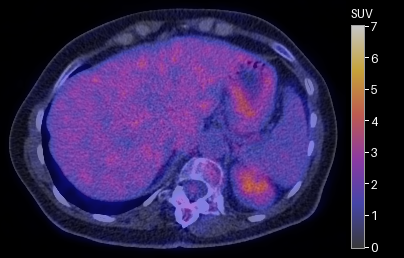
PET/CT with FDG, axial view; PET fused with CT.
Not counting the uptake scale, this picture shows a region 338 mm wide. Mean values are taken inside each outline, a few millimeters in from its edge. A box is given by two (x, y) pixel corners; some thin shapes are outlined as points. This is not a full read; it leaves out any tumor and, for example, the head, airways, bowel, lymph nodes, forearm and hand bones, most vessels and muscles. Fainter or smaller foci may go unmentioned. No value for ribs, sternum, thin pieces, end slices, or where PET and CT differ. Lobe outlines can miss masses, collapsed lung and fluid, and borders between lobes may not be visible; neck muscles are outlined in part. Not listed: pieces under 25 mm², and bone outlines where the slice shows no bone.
Level of the lung bases and upper abdomen.
The left kidney is at (234, 172)-(274, 207), SUVmean 3.2. The liver is at (46, 37)-(248, 200), SUVmean 2.3. Right lower lobe at outline (43, 121) (48, 134) (45, 145) (49, 157) (80, 194) (104, 203) (123, 203) (140, 198) (142, 202) (120, 213) (95, 213) (64, 197) (53, 182) (44, 159). Spleen (240, 87)-(306, 187): SUVmean 1.7. Stomach (224, 54)-(277, 133): SUVmean 2.4. Aorta (198, 134)-(226, 157): SUVmean 1.6. The inferior vena cava is at (170, 140)-(179, 148). Left deep back muscles (195, 215)-(240, 234): SUVmean 0.8. Right deep back muscles, (130, 204)-(169, 227), SUVmean 0.6. Vertebrae (parts of two levels) (178, 158)-(199, 180) and (194, 158)-(223, 213) and (169, 186)-(202, 223): SUVmean 2.1. Right ribs: (55, 60)-(77, 86) and (37, 111)-(43, 126) and (38, 144)-(43, 162) and (53, 186)-(68, 205) and (143, 194)-(155, 205) and (94, 214)-(113, 220). Left ribs at (272, 43)-(293, 59) and (304, 78)-(313, 93) and (311, 114)-(316, 125) and (307, 141)-(313, 154) and (289, 181)-(300, 196) and (216, 197)-(224, 213) and (249, 215)-(263, 220).
On PET there is increased uptake at (245, 180)-(254, 189) and (256, 184)-(262, 189), in or next to the left kidney (highest among them: peak SUV 4.5 in this picture).